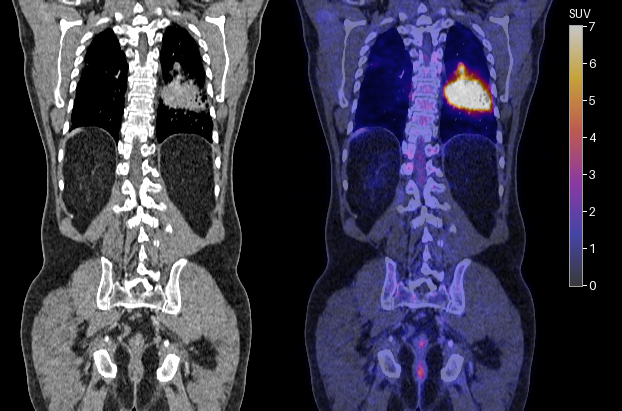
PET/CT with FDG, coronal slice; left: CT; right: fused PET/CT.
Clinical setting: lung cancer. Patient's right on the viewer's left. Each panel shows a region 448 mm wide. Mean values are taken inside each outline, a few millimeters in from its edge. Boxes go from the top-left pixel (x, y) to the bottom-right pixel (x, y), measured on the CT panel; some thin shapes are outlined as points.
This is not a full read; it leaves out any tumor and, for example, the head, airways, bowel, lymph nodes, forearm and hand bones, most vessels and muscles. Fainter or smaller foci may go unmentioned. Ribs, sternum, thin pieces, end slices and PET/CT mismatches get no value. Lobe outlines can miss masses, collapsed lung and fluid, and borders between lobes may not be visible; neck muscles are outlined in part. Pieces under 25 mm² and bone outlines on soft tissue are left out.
The plane lies in the back part of the trunk.
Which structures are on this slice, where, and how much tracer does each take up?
| Structure | Location | Uptake |
|---|---|---|
| liver | (72, 129) to (78, 134) | - |
| left lower lobe | (160, 30) to (202, 80) and (156, 105) to (211, 142) | SUVmean 0.8 |
| right lower lobe | (70, 53) to (127, 142) | SUVmean 0.9 |
| left upper lobe | (166, 24) to (188, 35) | - |
| right upper lobe | (83, 28) to (121, 65) | SUVmean 1.0 |
| left deep back muscles | (148, 229) to (179, 264) and (142, 0) to (161, 18) and (157, 212) to (168, 224) | SUVmean 0.9 |
| right deep back muscles | (103, 220) to (135, 275) and (117, 0) to (133, 23) | SUVmean 0.7 |
| left gluteus maximus | (190, 313) to (236, 410) | SUVmean 0.6 |
| right gluteus maximus | (35, 287) to (79, 410) | SUVmean 0.6 |
| left gluteus medius | (180, 265) to (226, 333) | SUVmean 0.6 |
| right gluteus medius | (70, 257) to (100, 307) | SUVmean 0.6 |
| left ilium | (164, 259) to (185, 312) | SUVmean 1.4 |
| left ischium | (156, 353) to (178, 380) | SUVmean 1.0 |
| left hip bone | (164, 340) to (167, 346) | - |
| right ilium | (97, 257) to (112, 309) | SUVmean 1.4 |
| right ischium | (93, 349) to (116, 376) | SUVmean 1.0 |
| right hip bone | (105, 336) to (107, 341) | - |
| sacrum | (107, 278) to (165, 311) | SUVmean 1.3 |
| right clavicle | (62, 0) to (78, 3) | - |
| left scapula | outline (219, 15) (224, 17) (223, 37) (228, 58) (222, 100) (217, 100) (216, 96) (221, 91) (226, 63) (223, 38) (218, 26) (215, 23) (207, 22) (205, 18) (218, 17) | SUVmean 0.8 |
| right scapula | outline (61, 17) (65, 17) (69, 21) (79, 21) (80, 23) (68, 27) (61, 39) (58, 91) (63, 104) (59, 108) (54, 97) (54, 90) (58, 80) (57, 58) (61, 38) | SUVmean 0.8 |
| vertebrae (parts of 17 levels) | (134, 4) to (141, 12) and (156, 9) to (160, 14) and (116, 13) to (121, 20) and (133, 15) to (147, 25) and (122, 19) to (159, 37) and (148, 34) to (152, 44) and (129, 36) to (137, 46) and (134, 51) to (137, 65) and (146, 53) to (153, 65) and (131, 68) to (153, 82) and (130, 83) to (152, 97) and (127, 98) to (151, 112) and (125, 113) to (149, 127) and (124, 128) to (147, 142) and (123, 145) to (130, 157) and (141, 145) to (147, 155) and (142, 160) to (149, 174) and (122, 163) to (127, 174) and (139, 176) to (160, 207) and (122, 180) to (135, 207) and (148, 195) to (165, 209) and (113, 197) to (129, 211) and (131, 206) to (151, 224) and (153, 218) to (157, 226) and (126, 220) to (130, 226) and (166, 225) to (170, 230) and (138, 227) to (147, 241) and (139, 246) to (145, 260) and (138, 263) to (158, 279) | SUVmean 1.7 |
| right ribs | (100, 19) to (105, 22) and (113, 26) to (121, 33) and (81, 32) to (91, 42) and (120, 38) to (127, 44) and (76, 47) to (83, 55) and (126, 49) to (132, 57) and (75, 56) to (82, 67) and (128, 62) to (132, 72) and (72, 69) to (77, 76) and (128, 75) to (131, 85) and (70, 83) to (75, 91) and (68, 99) to (71, 112) and (124, 109) to (126, 117) and (63, 122) to (67, 134) and (121, 124) to (124, 132) and (118, 141) to (122, 151) and (58, 148) to (62, 160) and (116, 165) to (120, 174) and (58, 180) to (62, 189) | - |
| left ribs | (160, 19) to (168, 27) and (189, 24) to (198, 35) and (155, 34) to (161, 40) and (199, 39) to (206, 50) and (153, 47) to (157, 57) and (202, 54) to (208, 65) and (154, 62) to (157, 72) and (206, 68) to (211, 78) and (207, 84) to (211, 97) and (210, 107) to (214, 117) and (149, 126) to (152, 136) and (213, 131) to (217, 142) and (149, 145) to (154, 153) and (215, 158) to (219, 166) and (151, 169) to (157, 177) and (215, 186) to (218, 194) | - |
An area of increased uptake lies in the chest, left of the midline, next to the left lower lobe, covering (160, 64) to (207, 112); peak above SUV 7, the top of the scale.